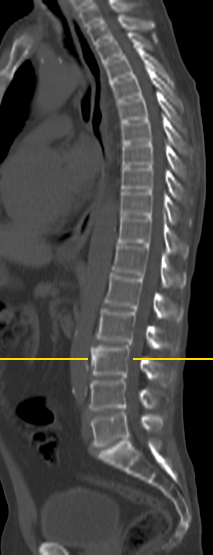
The yellow line on this side view shows where the following axial slice lies.
The slice is at L3.
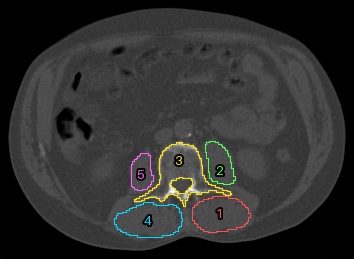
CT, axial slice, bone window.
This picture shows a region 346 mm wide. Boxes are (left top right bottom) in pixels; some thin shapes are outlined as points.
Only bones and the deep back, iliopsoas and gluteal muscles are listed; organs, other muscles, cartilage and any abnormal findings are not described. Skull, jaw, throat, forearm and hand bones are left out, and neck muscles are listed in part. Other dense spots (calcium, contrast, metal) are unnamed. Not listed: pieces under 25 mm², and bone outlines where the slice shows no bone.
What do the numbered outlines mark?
1: left deep back muscles
2: left psoas
3: L3 vertebra
4: right deep back muscles
5: right psoas